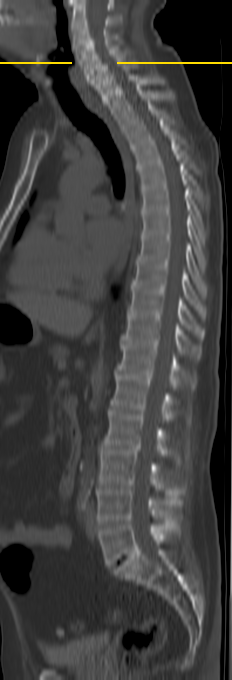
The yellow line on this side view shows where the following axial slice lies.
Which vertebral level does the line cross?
The slice is at C5.
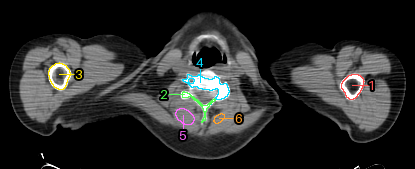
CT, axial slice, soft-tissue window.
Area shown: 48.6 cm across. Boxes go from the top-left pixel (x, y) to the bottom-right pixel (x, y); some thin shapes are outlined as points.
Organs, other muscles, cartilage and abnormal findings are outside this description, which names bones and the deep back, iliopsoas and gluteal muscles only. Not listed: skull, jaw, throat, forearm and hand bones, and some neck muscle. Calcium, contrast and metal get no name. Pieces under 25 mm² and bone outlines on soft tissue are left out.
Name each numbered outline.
1: left humerus
2: C6
3: right humerus
4: C5
5: right paraspinal muscles (part)
6: left paraspinal muscles (part)
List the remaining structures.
Part of C4: (202, 70) to (213, 75)